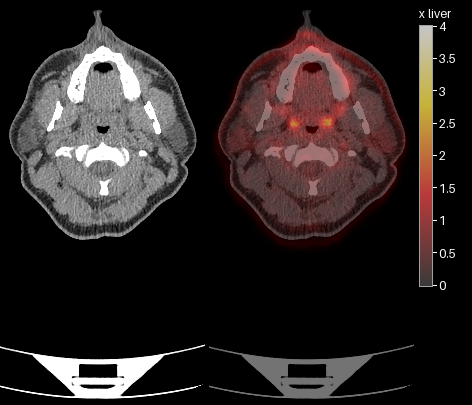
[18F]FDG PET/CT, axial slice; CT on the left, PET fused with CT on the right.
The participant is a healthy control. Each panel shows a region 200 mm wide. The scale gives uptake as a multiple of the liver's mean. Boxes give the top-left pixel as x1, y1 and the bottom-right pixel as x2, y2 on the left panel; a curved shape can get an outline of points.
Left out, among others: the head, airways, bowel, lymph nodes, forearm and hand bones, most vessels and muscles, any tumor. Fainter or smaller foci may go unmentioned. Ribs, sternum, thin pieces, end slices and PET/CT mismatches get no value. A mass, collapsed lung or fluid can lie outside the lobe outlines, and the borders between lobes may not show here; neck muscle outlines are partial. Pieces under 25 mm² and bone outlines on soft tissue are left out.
Level of the upper cervical spine.
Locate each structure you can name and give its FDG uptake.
Cervical vertebrae (parts of two levels): x1=86 y1=144 x2=122 y2=165 and x1=76 y1=146 x2=87 y2=160 and x1=56 y1=147 x2=70 y2=155 and x1=123 y1=149 x2=129 y2=158 and x1=139 y1=150 x2=145 y2=155 and x1=100 y1=183 x2=107 y2=194
A focus of increased uptake lies at the level of the upper neck, left of the midline, in front of the spine, at x1=112 y1=117 x2=123 y2=127; peak uptake 2.3 times the liver's mean. Focal uptake at the level of the upper neck, right of the midline, in front of the spine, at x1=80 y1=118 x2=90 y2=127: peak uptake 2.3 times the liver's mean.